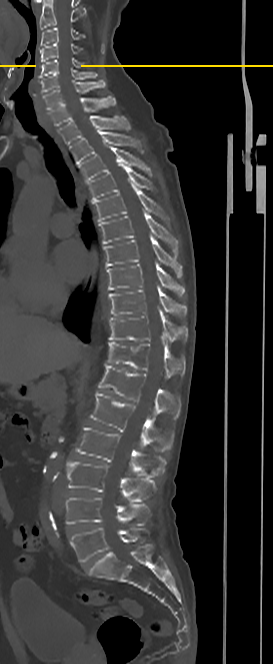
Sagittal CT along the spine; the yellow line, broken over the vertebra, marks the level of the next picture.
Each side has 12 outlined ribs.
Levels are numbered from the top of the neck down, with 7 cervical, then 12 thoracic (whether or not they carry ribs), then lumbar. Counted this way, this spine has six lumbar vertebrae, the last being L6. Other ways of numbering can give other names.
The line crosses the C5 vertebral body.
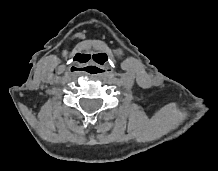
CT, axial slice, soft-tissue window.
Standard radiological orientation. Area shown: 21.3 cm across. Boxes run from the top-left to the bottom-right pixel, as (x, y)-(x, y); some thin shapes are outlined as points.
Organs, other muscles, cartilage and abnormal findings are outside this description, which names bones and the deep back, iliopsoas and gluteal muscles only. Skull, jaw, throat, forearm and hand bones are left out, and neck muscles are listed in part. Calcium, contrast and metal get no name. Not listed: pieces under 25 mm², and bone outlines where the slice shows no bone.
C5 vertebra: (63, 77)-(118, 125).